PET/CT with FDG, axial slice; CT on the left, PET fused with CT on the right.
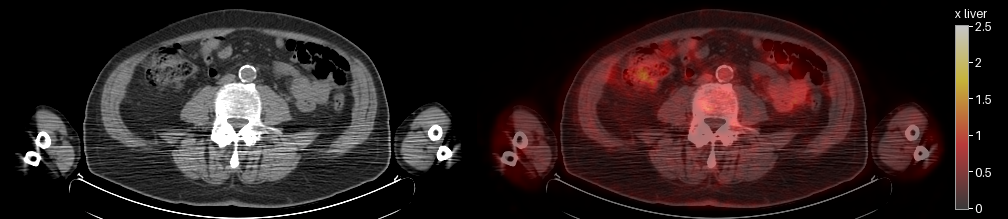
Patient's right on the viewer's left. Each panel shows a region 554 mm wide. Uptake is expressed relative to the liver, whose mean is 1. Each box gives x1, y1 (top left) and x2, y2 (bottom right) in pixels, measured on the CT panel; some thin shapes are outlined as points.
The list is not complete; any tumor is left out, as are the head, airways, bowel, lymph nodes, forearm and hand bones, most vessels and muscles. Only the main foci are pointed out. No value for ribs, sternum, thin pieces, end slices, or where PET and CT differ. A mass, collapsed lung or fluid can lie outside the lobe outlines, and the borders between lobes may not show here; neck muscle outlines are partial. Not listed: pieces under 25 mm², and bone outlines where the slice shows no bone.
Abdominal level.
Structures:
- Aorta: x1=239 y1=66 x2=256 y2=81; mean uptake 0.8 times the liver's
- Inferior vena cava: x1=222 y1=75 x2=234 y2=81
- Left deep back muscles: x1=241 y1=139 x2=295 y2=183; mean uptake 0.3 times the liver's
- Right deep back muscles: x1=175 y1=140 x2=228 y2=182; mean uptake 0.3 times the liver's
- Left psoas: x1=259 y1=87 x2=287 y2=123; mean uptake 0.3 times the liver's
- Right psoas: x1=184 y1=87 x2=212 y2=123; mean uptake 0.4 times the liver's
- Vertebrae (parts of two levels): x1=211 y1=86 x2=279 y2=145 and x1=218 y1=131 x2=232 y2=146 and x1=242 y1=132 x2=250 y2=144 and x1=231 y1=155 x2=238 y2=167; mean uptake 0.7 times the liver's